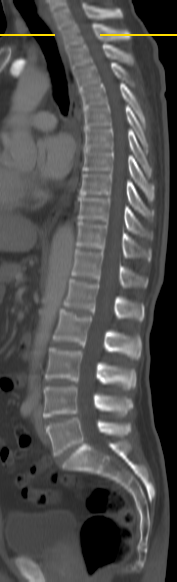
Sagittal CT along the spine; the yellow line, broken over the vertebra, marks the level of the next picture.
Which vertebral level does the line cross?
Level: T2.
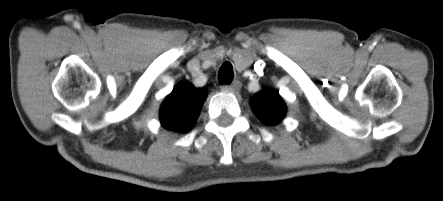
CT, axial slice, soft-tissue window.
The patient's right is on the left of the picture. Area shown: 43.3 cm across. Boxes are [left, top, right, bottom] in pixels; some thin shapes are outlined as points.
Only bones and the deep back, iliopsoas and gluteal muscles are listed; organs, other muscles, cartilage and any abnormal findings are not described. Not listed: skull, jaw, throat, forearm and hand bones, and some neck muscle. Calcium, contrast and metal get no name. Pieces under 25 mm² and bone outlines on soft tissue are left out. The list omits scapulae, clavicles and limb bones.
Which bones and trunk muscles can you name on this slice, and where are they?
T2 vertebra at outline 241,118 248,122 248,128 232,135 229,142 231,161 225,163 221,161 225,154 221,139 214,132 207,131 205,125 214,122 218,127 226,129 and [209, 93, 240, 117]. The part of T3 is at [195, 138, 204, 146] and [250, 135, 258, 141]. Left 1st rib at [279, 89, 294, 101]. The left 2nd rib is at [284, 118, 297, 130]. The left 3rd rib is at [265, 133, 271, 139]. Right 1st rib at [156, 84, 172, 98]. Right 2nd rib at [148, 119, 158, 132]. Right 3rd rib: [177, 130, 197, 144]. The left deep back muscles are at [233, 135, 260, 158]. Right deep back muscles at [196, 135, 221, 158].